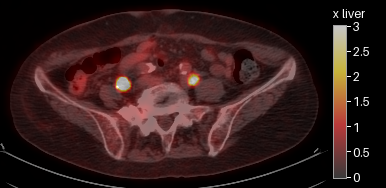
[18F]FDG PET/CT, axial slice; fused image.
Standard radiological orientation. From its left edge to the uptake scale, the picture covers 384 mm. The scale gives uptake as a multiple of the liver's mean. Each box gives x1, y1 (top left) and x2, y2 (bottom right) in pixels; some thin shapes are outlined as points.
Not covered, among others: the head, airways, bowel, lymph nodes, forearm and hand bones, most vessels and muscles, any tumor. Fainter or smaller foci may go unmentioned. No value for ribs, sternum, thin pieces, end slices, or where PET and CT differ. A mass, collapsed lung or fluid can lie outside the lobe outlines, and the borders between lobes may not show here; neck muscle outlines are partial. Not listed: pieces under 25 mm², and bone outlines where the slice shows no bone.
Pelvis.
Outlined structures:
- Left iliac artery: x1=179 y1=63 x2=190 y2=73
- Right iliac artery: x1=139 y1=64 x2=153 y2=73
- Left iliac vein: x1=180 y1=76 x2=190 y2=88
- Right iliac vein: x1=137 y1=75 x2=151 y2=86
- Left deep back muscles: x1=172 y1=134 x2=203 y2=157; mean uptake 0.3 times the liver's
- Right deep back muscles: x1=126 y1=137 x2=162 y2=162; mean uptake 0.3 times the liver's
- Left gluteus medius: outline 282,83 286,85 283,95 243,129 235,132 233,125 242,110 256,97; mean uptake 0.2 times the liver's
- Right gluteus medius: outline 49,97 87,115 97,128 99,138 93,137 84,128 54,110 47,100; mean uptake 0.3 times the liver's
- Left psoas: x1=195 y1=78 x2=222 y2=100; mean uptake 0.3 times the liver's
- Left iliacus: x1=226 y1=94 x2=245 y2=104
- Right psoas: x1=100 y1=85 x2=120 y2=104; mean uptake 0.3 times the liver's
- Right iliacus: x1=78 y1=101 x2=97 y2=108
- Left ilium: outline 289,60 295,65 293,77 255,96 244,105 234,117 222,147 214,155 210,155 208,137 221,110 262,87; mean uptake 0.4 times the liver's
- Right ilium: outline 38,68 46,80 66,97 112,118 122,139 120,158 108,153 98,126 90,115 38,87 35,81 35,71; mean uptake 0.5 times the liver's
- Sacrum: outline 180,99 186,100 190,106 207,106 210,110 191,124 178,125 168,149 155,129 146,131 136,124 131,125 119,113 121,109 129,107 140,112 149,106 172,105 and x1=113 y1=118 x2=119 y2=128; mean uptake 0.5 times the liver's
- Vertebra: x1=139 y1=84 x2=181 y2=107
There is also increased uptake at x1=116 y1=77 x2=130 y2=90 and x1=189 y1=75 x2=198 y2=84 (brightest of these: peak above 3 times the liver's mean, the top of the scale).